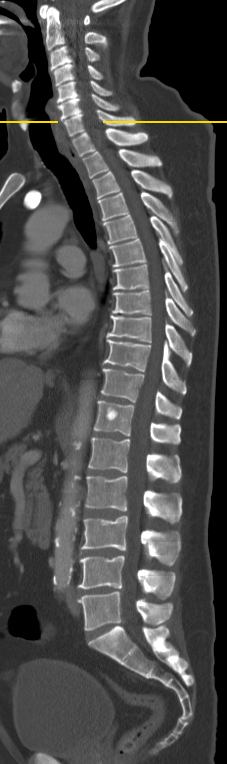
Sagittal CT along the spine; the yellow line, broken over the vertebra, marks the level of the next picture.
The slice is at C7.
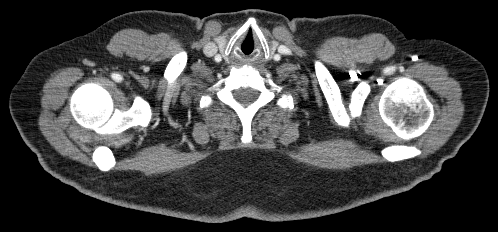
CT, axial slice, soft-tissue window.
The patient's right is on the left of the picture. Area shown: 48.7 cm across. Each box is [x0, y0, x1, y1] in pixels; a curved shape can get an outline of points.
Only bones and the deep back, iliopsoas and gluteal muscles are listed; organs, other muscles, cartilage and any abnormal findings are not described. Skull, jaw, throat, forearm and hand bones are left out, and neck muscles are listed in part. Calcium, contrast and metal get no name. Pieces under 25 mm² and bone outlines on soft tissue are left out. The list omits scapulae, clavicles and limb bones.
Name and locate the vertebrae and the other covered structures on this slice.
The C7 vertebra is at outline 247,68 280,88 277,90 268,82 263,83 262,90 272,92 272,97 252,115 249,123 251,139 243,141 243,123 237,111 221,101 217,94 227,88 226,83 221,82 216,88 212,86 228,77 232,69. Part of T1: [277, 94, 292, 108] and [200, 95, 212, 107]. Left paraspinal muscles (part) at [255, 109, 282, 142]. Right paraspinal muscles (part): [207, 109, 237, 141].